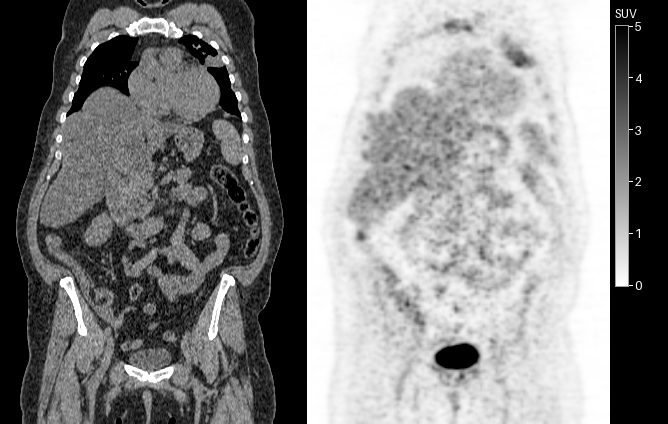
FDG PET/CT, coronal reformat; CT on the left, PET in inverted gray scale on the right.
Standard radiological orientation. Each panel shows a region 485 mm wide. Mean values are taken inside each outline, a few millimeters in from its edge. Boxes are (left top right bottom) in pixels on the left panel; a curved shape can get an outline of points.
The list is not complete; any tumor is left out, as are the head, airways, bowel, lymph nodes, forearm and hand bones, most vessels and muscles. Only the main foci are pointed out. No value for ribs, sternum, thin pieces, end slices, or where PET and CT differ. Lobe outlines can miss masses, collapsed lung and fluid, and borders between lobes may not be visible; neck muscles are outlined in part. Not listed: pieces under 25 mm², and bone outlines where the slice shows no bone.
The plane lies in the middle of the trunk.
The urinary bladder is at (129 349 170 370), peak above SUV 5, the top of the scale. The right kidney is at (84 212 111 245). Liver (39 88 184 226): SUVmean 2.0. Left lower lobe: (236 113 240 115). Right lower lobe: (67 99 83 115). Right middle lobe (72 64 135 102): SUVmean 0.5, well below the liver. Left upper lobe, (207 64 238 113) and (179 36 217 63), SUVmean 0.8, below the liver. Right upper lobe, (84 36 137 68), SUVmean 0.5, well below the liver. Pancreas, (126 180 151 219) and (173 167 190 183), SUVmean 1.5, below the liver. Spleen, (212 120 241 164), SUVmean 1.6, below the liver. The stomach is at (174 128 203 160), SUVmean 1.5, below the liver. The myocardium is at outline 180,68 203,69 217,84 218,98 215,106 200,117 183,119 168,108 165,95 166,88 170,90 179,108 187,113 199,111 212,98 212,86 201,74 188,74 181,80 174,78 176,69, SUVmean 1.4, below the liver. The right atrium is at (128 66 162 113), SUVmean 1.6, below the liver. Left ventricle, (168 75 211 112), SUVmean 1.6, below the liver. Right ventricle: (162 98 165 112). Aorta at (143 54 165 82). The left external iliac or femoral artery is at (185 330 189 340). Right iliac artery, (134 250 154 269), SUVmean 1.9, similar to the liver. The right external iliac or femoral artery is at (105 326 110 339). Left external iliac or femoral vein (181 338 189 363): SUVmean 1.4, below the liver. The right external iliac or femoral vein is at (100 338 113 372), SUVmean 1.2, below the liver. Portal and splenic vein (113 163 153 183) and (161 171 172 183): SUVmean 1.7, similar to the liver. Main pulmonary artery, (162 49 179 68), SUVmean 1.4, below the liver. Left gluteus medius, (227 291 241 337), SUVmean 0.7. The right gluteus medius is at (55 304 62 324). The left gluteus minimus is at (218 302 229 340), SUVmean 0.5. Right gluteus minimus (65 295 73 329): SUVmean 0.8. Left iliopsoas (189 281 219 382): SUVmean 0.8. The right iliopsoas is at (76 300 106 372), SUVmean 0.9. Left ilium outline 223,274 231,276 234,282 229,285 223,295 217,315 217,331 214,337 209,339 209,326 213,311 218,303 218,291: SUVmean 1.5. Left pubic bone (148 366 172 382): SUVmean 2.3. Right ilium, outline 65,276 70,276 73,283 81,320 85,328 84,335 80,335 77,331 77,317 73,302 65,287 60,286 60,280, SUVmean 1.4. Right pubic bone (124 364 147 380): SUVmean 2.0. Sternum: (137 17 168 35). Right ribs: (109 34 117 38) and (91 43 97 50) and (80 56 85 65) and (76 77 79 83) and (69 92 73 100) and (60 113 64 123) and (56 135 61 142) and (55 150 59 158). The left ribs are at (193 32 201 37) and (211 41 217 48) and (222 56 228 63) and (230 75 233 82) and (235 92 240 100) and (241 113 245 121) and (244 135 247 142) and (243 156 247 162).
There is a focus of increased uptake in the chest, left of the midline, next to the left upper lobe (peak SUV 3.8 in this picture), at (202 53 220 67).